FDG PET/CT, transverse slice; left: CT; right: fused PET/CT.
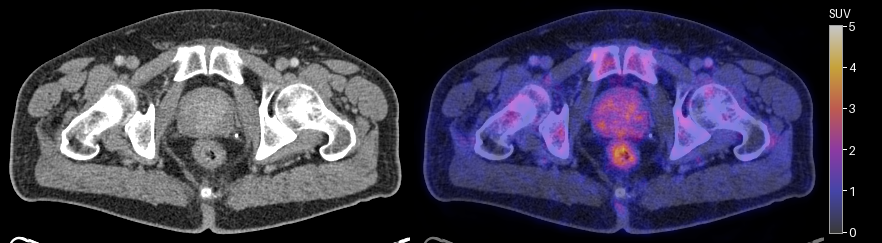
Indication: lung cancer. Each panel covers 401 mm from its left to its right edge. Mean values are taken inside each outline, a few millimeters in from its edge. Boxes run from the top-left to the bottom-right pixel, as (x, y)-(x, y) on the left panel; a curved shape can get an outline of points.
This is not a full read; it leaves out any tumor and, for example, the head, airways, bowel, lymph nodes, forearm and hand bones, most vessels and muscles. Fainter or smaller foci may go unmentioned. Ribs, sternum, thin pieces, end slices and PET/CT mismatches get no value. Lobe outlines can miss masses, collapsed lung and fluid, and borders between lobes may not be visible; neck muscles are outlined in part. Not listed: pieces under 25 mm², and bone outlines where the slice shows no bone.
Pelvis.
The left femoral artery is at (290, 57)-(298, 65). The right femoral artery is at (116, 56)-(124, 64). The left femoral vein is at (276, 57)-(289, 70). Right femoral vein at (125, 56)-(138, 69). The left gluteus maximus is at (228, 148)-(373, 207), SUVmean 0.6. Right gluteus maximus (43, 160)-(184, 204): SUVmean 0.5. Left iliopsoas, (300, 65)-(332, 101), SUVmean 0.8. Right iliopsoas, (86, 65)-(115, 93), SUVmean 0.8. The left hip bone around the acetabulum is at (256, 85)-(295, 159), SUVmean 1.3. Left pubic bone, (210, 46)-(242, 82), SUVmean 1.7. Right ischium, (125, 103)-(155, 158), SUVmean 1.4. The right pubic bone is at (173, 46)-(205, 81), SUVmean 1.9. Coccyx or lowest sacrum at (200, 187)-(212, 196). Left femur (275, 83)-(355, 160): SUVmean 1.0. The right femur is at (60, 84)-(135, 159), SUVmean 1.1.